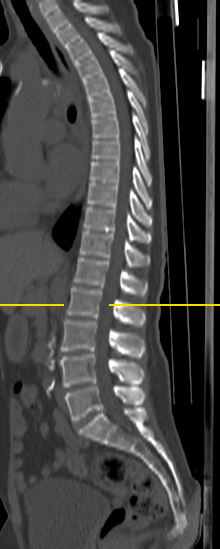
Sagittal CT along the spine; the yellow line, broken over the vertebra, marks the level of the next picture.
The line crosses the L2 vertebral body.
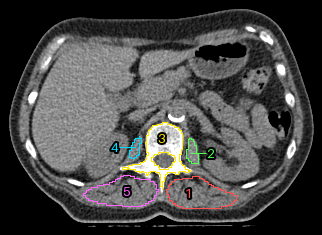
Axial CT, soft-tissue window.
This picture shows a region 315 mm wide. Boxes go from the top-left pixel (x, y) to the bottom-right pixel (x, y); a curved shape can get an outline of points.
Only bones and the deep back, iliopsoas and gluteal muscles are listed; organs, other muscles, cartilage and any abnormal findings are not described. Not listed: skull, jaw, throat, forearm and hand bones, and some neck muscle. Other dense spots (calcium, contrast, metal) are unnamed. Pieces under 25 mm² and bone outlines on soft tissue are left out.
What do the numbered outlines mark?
1: left deep back muscles
2: left psoas
3: L2 vertebra
4: right psoas
5: right deep back muscles
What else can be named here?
Left 9th rib: (279, 65) to (284, 72)
Left 10th rib: (286, 95) to (293, 104)
Left 11th rib: (288, 141) to (295, 157)
Left 12th rib: (243, 182) to (256, 187)
Right 10th rib: (29, 92) to (36, 101)
Right 11th rib: (26, 139) to (34, 157)
Right 12th rib: (68, 179) to (82, 184)